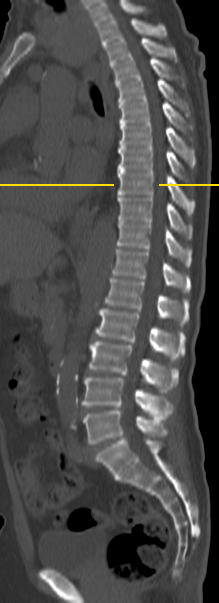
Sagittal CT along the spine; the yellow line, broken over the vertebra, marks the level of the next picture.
The line crosses the T9 vertebral body.
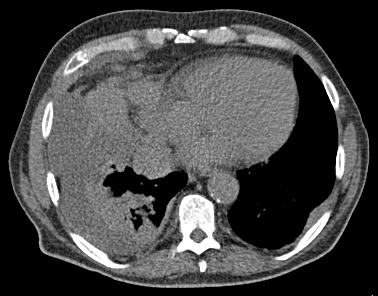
Axial CT, soft-tissue window.
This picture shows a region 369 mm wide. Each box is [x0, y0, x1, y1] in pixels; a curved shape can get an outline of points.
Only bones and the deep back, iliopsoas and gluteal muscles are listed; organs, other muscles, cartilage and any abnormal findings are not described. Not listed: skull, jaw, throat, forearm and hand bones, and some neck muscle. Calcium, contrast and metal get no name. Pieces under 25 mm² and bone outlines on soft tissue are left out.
Anatomy:
- Part of T8: [199, 260, 205, 270]
- T9 vertebra: [172, 195, 220, 256]
- Left 7th rib: [323, 77, 337, 110]
- Left 8th rib: [336, 148, 343, 177]
- Left 9th rib: outline 326,214 328,217 325,224 308,244 285,259 275,259 291,252 304,235
- Right 6th rib: [64, 52, 88, 74]
- Right 7th rib: [42, 103, 52, 137]
- Right 8th rib: [47, 174, 58, 205]
- Right 9th rib: outline 73,235 77,235 105,254 116,265 128,265 109,267 102,264 82,250 76,244
- Sternum: [173, 32, 193, 42]
- Left deep back muscles: [207, 252, 255, 271]
- Right deep back muscles: [141, 252, 195, 273]